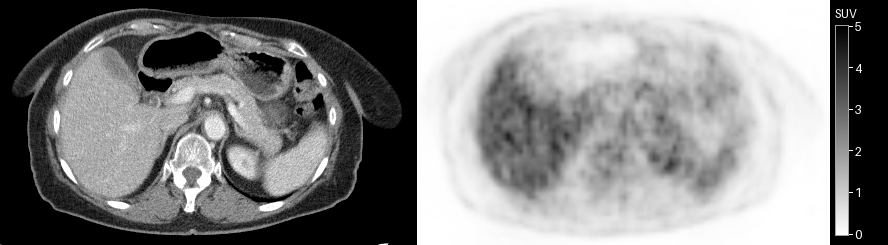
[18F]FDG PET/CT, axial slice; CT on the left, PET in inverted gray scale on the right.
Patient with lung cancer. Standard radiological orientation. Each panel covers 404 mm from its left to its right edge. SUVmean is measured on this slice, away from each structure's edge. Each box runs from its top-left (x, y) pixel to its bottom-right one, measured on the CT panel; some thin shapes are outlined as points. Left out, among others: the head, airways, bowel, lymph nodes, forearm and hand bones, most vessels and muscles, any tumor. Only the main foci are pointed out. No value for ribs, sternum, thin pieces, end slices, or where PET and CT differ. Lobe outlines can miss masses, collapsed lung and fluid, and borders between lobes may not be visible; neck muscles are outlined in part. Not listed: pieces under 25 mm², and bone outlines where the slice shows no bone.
Abdominal level.
| Structure | Location | Uptake |
|---|---|---|
| left adrenal gland | (233, 123) to (246, 137) | - |
| right adrenal gland | (159, 130) to (174, 154) | - |
| gallbladder | (106, 52) to (128, 76) | - |
| left kidney | (229, 147) to (254, 177) | SUVmean 2.6 |
| liver | (61, 47) to (192, 197) | SUVmean 2.9 |
| pancreas | outline (219, 74) (228, 75) (251, 95) (260, 110) (262, 125) (275, 130) (282, 141) (275, 153) (267, 153) (247, 137) (247, 132) (251, 134) (253, 129) (239, 113) (236, 101) (225, 93) (198, 93) (192, 86) (180, 89) (175, 86) (176, 81) (192, 75) (208, 77) | SUVmean 2.0 |
| spleen | (263, 124) to (326, 194) | SUVmean 2.0 |
| stomach | (139, 30) to (292, 125) | SUVmean 0.8 |
| aorta | (204, 117) to (225, 139) | SUVmean 2.2 |
| inferior vena cava | (159, 110) to (188, 131) | SUVmean 2.5 |
| portal and splenic vein | (166, 87) to (195, 103) and (229, 103) to (252, 133) | - |
| left deep back muscles | (198, 189) to (254, 219) | SUVmean 0.9 |
| right deep back muscles | (133, 187) to (183, 219) | SUVmean 0.9 |
| vertebrae (parts of two levels) | (170, 134) to (214, 183) and (175, 183) to (183, 188) and (184, 184) to (206, 211) | SUVmean 2.2 |
| right ribs | (84, 38) to (101, 51) and (64, 70) to (71, 85) and (55, 110) to (58, 131) and (61, 161) to (77, 183) and (164, 164) to (169, 177) and (109, 201) to (128, 208) | - |
| left ribs | (289, 44) to (306, 56) and (318, 74) to (325, 85) and (330, 109) to (334, 123) and (312, 158) to (326, 182) and (215, 164) to (220, 176) and (259, 203) to (282, 210) | - |